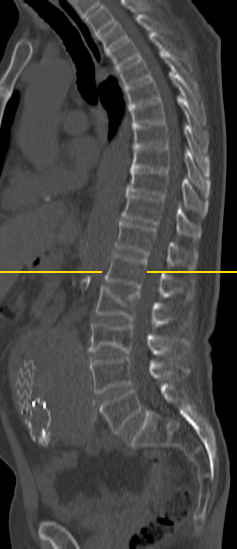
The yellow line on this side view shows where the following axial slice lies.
The line runs through the body of L1.
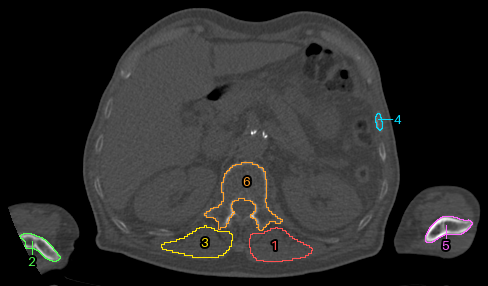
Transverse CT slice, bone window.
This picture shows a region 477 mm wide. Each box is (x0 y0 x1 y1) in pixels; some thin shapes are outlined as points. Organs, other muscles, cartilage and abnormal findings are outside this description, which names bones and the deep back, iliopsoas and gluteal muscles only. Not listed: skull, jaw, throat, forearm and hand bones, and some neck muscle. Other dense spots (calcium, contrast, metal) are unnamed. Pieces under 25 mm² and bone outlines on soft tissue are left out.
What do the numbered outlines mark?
1: left deep back muscles
2: right humerus
3: right deep back muscles
4: left 8th rib
5: left humerus
6: L1 vertebra
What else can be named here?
Left 9th rib: (379 144 385 159)
Left 10th rib: (380 182 386 198)
Left 11th rib: (357 215 370 230)
Left 12th rib: (325 239 337 242)
Right 8th rib: (105 99 112 116)
Right 9th rib: (96 135 102 152)
Right 10th rib: (95 179 101 197)
Right 11th rib: (115 221 128 231)
Right 12th rib: (151 230 170 236)